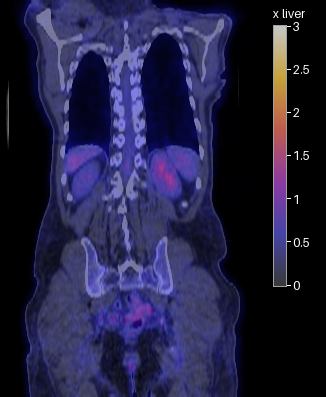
PET/CT with FDG, coronal reformat; PET fused with CT.
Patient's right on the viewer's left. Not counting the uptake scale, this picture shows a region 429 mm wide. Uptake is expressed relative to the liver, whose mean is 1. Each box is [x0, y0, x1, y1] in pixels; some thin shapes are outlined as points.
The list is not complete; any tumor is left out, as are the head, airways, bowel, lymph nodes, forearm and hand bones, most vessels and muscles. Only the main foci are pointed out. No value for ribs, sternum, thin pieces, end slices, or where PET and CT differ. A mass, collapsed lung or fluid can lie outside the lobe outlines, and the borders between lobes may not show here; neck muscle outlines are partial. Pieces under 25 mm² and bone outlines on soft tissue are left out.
The plane lies in the back part of the trunk.
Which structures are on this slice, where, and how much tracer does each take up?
On this slice:
- Left kidney: [151, 153, 181, 196]; mean uptake 1.0 times the liver's
- Right kidney: [72, 163, 99, 196]
- Liver: [67, 144, 100, 171]; mean uptake on this slice 0.8 times the whole liver's mean
- Left lower lobe: [141, 34, 197, 149]; mean uptake 0.2 times the liver's
- Right lower lobe: [67, 66, 110, 152]; mean uptake 0.2 times the liver's
- Right upper lobe: [78, 53, 104, 68]
- Spleen: [167, 147, 199, 180]; mean uptake 0.7 times the liver's
- Left deep back muscles: [129, 191, 165, 265] and [130, 16, 148, 49]; mean uptake 0.3 times the liver's
- Right deep back muscles: [91, 209, 123, 262] and [105, 22, 123, 55]; mean uptake 0.3 times the liver's
- Left gluteus maximus: [163, 269, 219, 396]; mean uptake 0.3 times the liver's
- Right gluteus maximus: [40, 272, 98, 393]; mean uptake 0.2 times the liver's
- Left gluteus medius: [168, 238, 193, 277]; mean uptake 0.3 times the liver's
- Right gluteus medius: [62, 238, 84, 283]; mean uptake 0.3 times the liver's
- Left ilium: [154, 238, 172, 293]; mean uptake 0.6 times the liver's
- Right ilium: [81, 238, 104, 296]; mean uptake 0.5 times the liver's
- Sacrum: [101, 259, 158, 293]; mean uptake 0.5 times the liver's
- Left scapula: outline 218,22 222,22 222,30 216,33 213,40 208,44 204,59 205,74 202,80 202,59 205,44 197,33 189,33 185,28 201,31 207,38 208,34 212,34 216,30
- Right scapula: outline 45,9 49,9 50,24 58,41 69,41 70,38 77,38 78,34 80,34 81,38 81,40 72,40 71,43 64,43 61,47 59,62 63,72 63,90 59,77 59,53 56,44 51,40 43,25 37,21 37,16 40,13 44,13; mean uptake 0.3 times the liver's
- Vertebrae (parts of 16 levels): [124, 22, 126, 27] and [124, 34, 127, 43] and [123, 44, 129, 52] and [107, 47, 112, 52] and [115, 47, 143, 62] and [128, 59, 136, 68] and [111, 63, 121, 74] and [115, 72, 119, 83] and [130, 75, 133, 83] and [116, 91, 121, 102] and [131, 91, 137, 102] and [119, 106, 123, 118] and [132, 106, 139, 118] and [118, 119, 124, 130] and [133, 119, 140, 133] and [117, 134, 123, 146] and [135, 134, 140, 146] and [115, 153, 121, 165] and [135, 153, 140, 168] and [111, 172, 121, 196] and [127, 172, 144, 196] and [102, 188, 115, 199] and [133, 191, 137, 196] and [118, 197, 126, 212] and [108, 206, 110, 212] and [122, 216, 126, 230] and [124, 231, 128, 243] and [127, 244, 129, 249]; mean uptake 0.5 times the liver's
- Right ribs: [76, 44, 105, 55] and [105, 56, 111, 65] and [70, 63, 77, 74] and [108, 72, 115, 80] and [67, 78, 71, 90] and [111, 88, 115, 96] and [64, 100, 68, 112] and [113, 100, 118, 112] and [113, 119, 116, 127] and [64, 122, 68, 133] and [113, 134, 117, 143] and [60, 147, 64, 155] and [111, 156, 114, 165] and [62, 175, 65, 183] and [67, 194, 71, 199]
- Left ribs: [153, 28, 181, 37] and [144, 44, 150, 52] and [180, 44, 187, 52] and [138, 59, 143, 68] and [184, 59, 189, 71] and [135, 72, 140, 83] and [187, 78, 191, 90] and [136, 84, 140, 96] and [190, 97, 195, 108] and [138, 100, 142, 108] and [195, 119, 200, 130] and [141, 119, 144, 127] and [143, 138, 145, 143] and [200, 147, 203, 158] and [142, 159, 145, 168] and [197, 178, 200, 190] and [183, 203, 186, 205]